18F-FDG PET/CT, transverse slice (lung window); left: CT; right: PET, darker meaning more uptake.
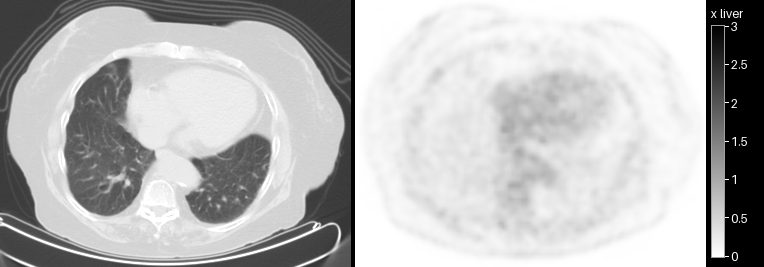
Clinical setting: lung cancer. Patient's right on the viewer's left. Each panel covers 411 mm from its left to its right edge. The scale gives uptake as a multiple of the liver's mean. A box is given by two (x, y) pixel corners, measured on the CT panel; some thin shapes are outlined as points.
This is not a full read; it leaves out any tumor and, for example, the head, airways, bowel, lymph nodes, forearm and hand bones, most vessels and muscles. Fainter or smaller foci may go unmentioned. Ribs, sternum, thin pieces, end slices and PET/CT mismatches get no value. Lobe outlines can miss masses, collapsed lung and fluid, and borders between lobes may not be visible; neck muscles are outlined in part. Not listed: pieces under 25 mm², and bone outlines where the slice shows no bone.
Chest.
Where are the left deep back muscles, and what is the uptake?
At (163, 223)-(192, 238); mean uptake 0.4 times the liver's.
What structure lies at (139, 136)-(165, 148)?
Inferior vena cava.
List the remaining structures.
Vertebrae (parts of two levels): (145, 180)-(174, 207) and (145, 210)-(152, 214) and (165, 212)-(172, 215) and outline (142, 213) (152, 215) (155, 218) (169, 215) (173, 215) (174, 218) (164, 222) (158, 229) (149, 219) (143, 217); mean uptake 0.7 times the liver's
Right ribs: (69, 76)-(84, 98) and (61, 108)-(68, 131) and (58, 146)-(64, 172) and (63, 190)-(96, 220) and (135, 201)-(145, 215)
Right deep back muscles: (121, 220)-(152, 236); mean uptake 0.3 times the liver's
Sternum: (166, 43)-(186, 57)
Right atrium: (129, 83)-(176, 145); mean uptake 0.7 times the liver's
Left atrium: (175, 130)-(195, 145)
Right middle lobe: (69, 58)-(131, 126); mean uptake 0.2 times the liver's
Left lower lobe: (185, 133)-(270, 223); mean uptake 0.3 times the liver's
Left ventricle: (187, 89)-(249, 140); mean uptake 0.6 times the liver's
Left ribs: (239, 62)-(245, 67) and (266, 94)-(277, 117) and (272, 137)-(279, 159) and (259, 171)-(272, 198) and (174, 206)-(178, 216) and (208, 214)-(249, 231)
Myocardium: outline (237, 81) (247, 83) (254, 91) (255, 113) (245, 127) (225, 144) (215, 147) (202, 145) (199, 141) (222, 135) (243, 116) (250, 105) (249, 95) (240, 88) (229, 90) (205, 108) (190, 114) (186, 123) (183, 120) (183, 110) (209, 90); mean uptake 0.6 times the liver's
Right ventricle: (163, 68)-(239, 110); mean uptake 0.6 times the liver's
Aorta: (158, 155)-(197, 187); mean uptake 0.7 times the liver's
Right lower lobe: (64, 117)-(155, 216); mean uptake 0.3 times the liver's